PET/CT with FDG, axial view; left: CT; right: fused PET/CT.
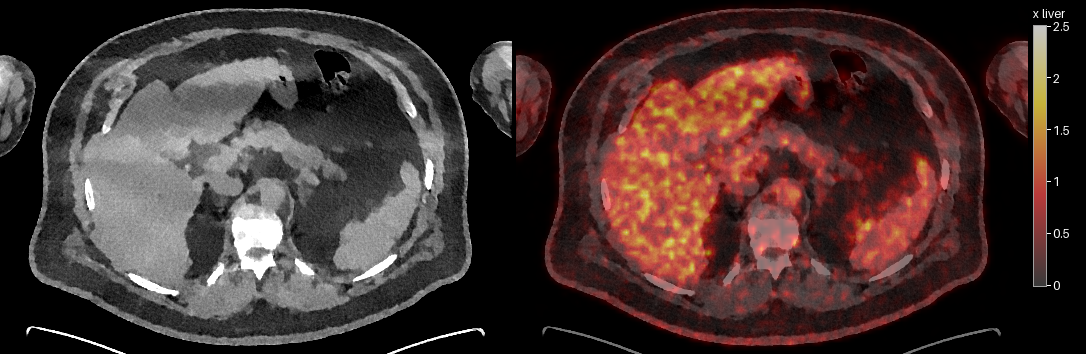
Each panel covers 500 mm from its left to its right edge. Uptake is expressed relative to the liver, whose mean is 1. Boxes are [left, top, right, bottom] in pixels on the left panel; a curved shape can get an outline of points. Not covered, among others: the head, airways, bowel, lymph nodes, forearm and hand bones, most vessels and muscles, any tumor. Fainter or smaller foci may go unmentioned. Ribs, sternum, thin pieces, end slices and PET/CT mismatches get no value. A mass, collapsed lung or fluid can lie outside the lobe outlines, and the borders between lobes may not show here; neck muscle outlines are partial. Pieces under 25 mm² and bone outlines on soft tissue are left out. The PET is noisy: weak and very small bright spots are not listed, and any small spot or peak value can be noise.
The slice passes through the abdomen.
Outlined structures:
- Left adrenal gland: [296, 179, 309, 204]
- Liver: [92, 57, 280, 280]; mean uptake on this slice 1.1 times the whole liver's mean
- Pancreas: outline 253,117 261,122 271,120 304,145 320,149 323,158 332,162 335,170 325,173 323,165 308,170 304,164 298,164 283,151 269,145 258,148 239,144 236,139 241,129; mean uptake 0.5 times the liver's
- Spleen: [335, 182, 420, 268]; mean uptake 0.9 times the liver's
- Stomach: [270, 66, 295, 105]; mean uptake 0.8 times the liver's
- Aorta: [261, 180, 284, 208]; mean uptake 1.0 times the liver's
- Inferior vena cava: [210, 174, 241, 194]; mean uptake 0.6 times the liver's
- Portal and splenic vein: [204, 148, 238, 171] and [301, 166, 317, 184]; mean uptake 1.0 times the liver's
- Left deep back muscles: [264, 270, 333, 306]; mean uptake 0.2 times the liver's
- Right deep back muscles: [189, 272, 254, 313]; mean uptake 0.2 times the liver's
- Vertebra: [232, 223, 281, 253] and [241, 257, 275, 280]; mean uptake 0.5 times the liver's
- Right ribs: [101, 123, 110, 134] and [86, 181, 94, 211] and [206, 265, 224, 284] and outline 131,275 136,275 164,289 177,290 179,293 166,294 154,291 135,282 131,279
- Left ribs: [408, 108, 416, 117] and [425, 161, 433, 189] and [352, 257, 394, 280] and [294, 260, 313, 274]